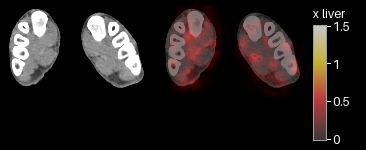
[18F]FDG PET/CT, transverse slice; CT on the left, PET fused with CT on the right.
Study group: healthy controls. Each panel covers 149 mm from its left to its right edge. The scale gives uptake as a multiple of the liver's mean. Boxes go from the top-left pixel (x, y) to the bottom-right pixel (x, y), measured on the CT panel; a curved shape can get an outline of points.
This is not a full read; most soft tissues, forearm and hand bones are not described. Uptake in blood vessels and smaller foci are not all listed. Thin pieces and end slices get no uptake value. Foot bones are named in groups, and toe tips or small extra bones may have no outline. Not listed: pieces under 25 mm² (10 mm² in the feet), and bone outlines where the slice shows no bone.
The slice passes through the ankles or feet.
[{"structure": "left metatarsal bones", "location": "outline (92, 16) (99, 16) (107, 23) (115, 22) (126, 33) (139, 61) (137, 74) (119, 58) (109, 35) (100, 41) (93, 37) (87, 25)", "uptake": "mean uptake 0.1 times the liver's"}, {"structure": "right metatarsal bones", "location": "(12, 11) to (47, 75)", "uptake": "mean uptake 0.1 times the liver's"}]